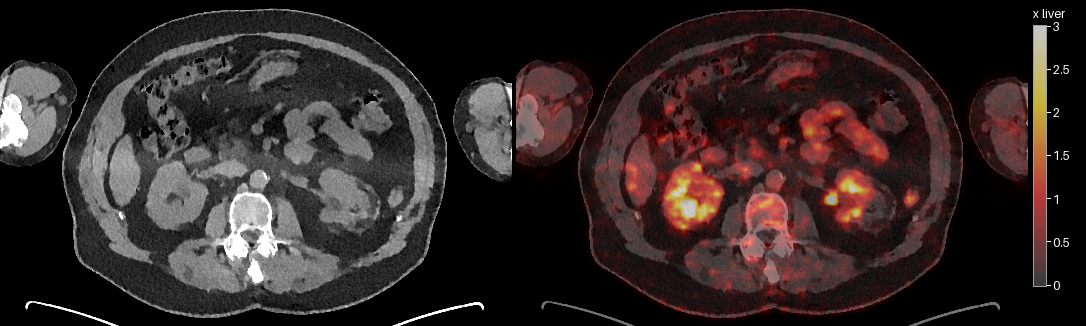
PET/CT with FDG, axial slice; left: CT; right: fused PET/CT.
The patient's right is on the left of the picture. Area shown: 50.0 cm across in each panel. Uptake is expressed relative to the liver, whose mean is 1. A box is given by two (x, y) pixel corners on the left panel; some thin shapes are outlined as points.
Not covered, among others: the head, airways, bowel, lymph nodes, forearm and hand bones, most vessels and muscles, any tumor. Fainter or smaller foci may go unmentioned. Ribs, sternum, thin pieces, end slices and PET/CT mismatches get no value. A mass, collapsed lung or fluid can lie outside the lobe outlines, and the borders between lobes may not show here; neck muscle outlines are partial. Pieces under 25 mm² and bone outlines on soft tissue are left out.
Abdomen.
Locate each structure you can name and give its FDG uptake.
Left kidney, (319, 169)-(369, 223), mean uptake 1.2 times the liver's. Right kidney (146, 162)-(208, 228): mean uptake 1.8 times the liver's. Liver (109, 135)-(140, 205): here 0.8 times the whole liver's mean. Pancreas (219, 138)-(248, 157): mean uptake 0.5 times the liver's. Stomach at (250, 59)-(297, 88). Aorta (249, 169)-(268, 188): mean uptake 0.6 times the liver's. Inferior vena cava, (218, 160)-(244, 177), mean uptake 0.8 times the liver's. Left deep back muscles (264, 247)-(331, 289): mean uptake 0.3 times the liver's. Right deep back muscles, (174, 250)-(247, 289), mean uptake 0.2 times the liver's. Left psoas (275, 199)-(299, 235): mean uptake 0.3 times the liver's. The right psoas is at (208, 203)-(225, 235), mean uptake 0.1 times the liver's. The vertebrae (parts of two levels) are at outline (245, 192) (266, 198) (271, 206) (269, 227) (272, 234) (289, 243) (279, 242) (273, 254) (264, 243) (258, 242) (264, 234) (261, 228) (245, 228) (238, 232) (243, 242) (232, 249) (230, 259) (223, 245) (219, 243) (212, 247) (212, 243) (232, 233) (230, 205) (236, 195) and (235, 244)-(246, 256) and (259, 246)-(268, 256) and (249, 261)-(261, 282), mean uptake 0.9 times the liver's.
Increased uptake in or close to the left kidney lies at (310, 194)-(320, 204), (326, 180)-(345, 192) and (337, 209)-(342, 215); highest among them: peak above 3 times the liver's mean, the top of the scale. On PET there is increased uptake at (153, 180)-(180, 218) and (181, 204)-(197, 218), in or next to the right kidney (highest among them: peak above 3 times the liver's mean, the top of the scale).